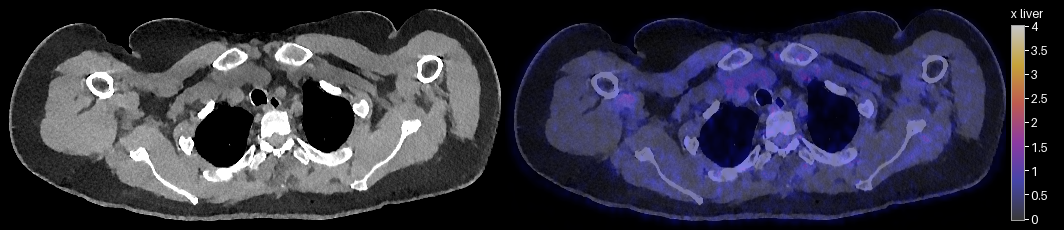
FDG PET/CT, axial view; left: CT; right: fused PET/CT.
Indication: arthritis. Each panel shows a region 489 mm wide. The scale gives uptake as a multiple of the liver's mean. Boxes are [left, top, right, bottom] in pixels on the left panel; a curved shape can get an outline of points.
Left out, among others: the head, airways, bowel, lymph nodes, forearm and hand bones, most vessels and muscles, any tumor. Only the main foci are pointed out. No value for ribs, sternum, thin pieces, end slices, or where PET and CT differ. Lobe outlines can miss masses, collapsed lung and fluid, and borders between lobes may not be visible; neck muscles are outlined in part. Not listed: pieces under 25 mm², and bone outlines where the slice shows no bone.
Level of the thoracic inlet.
Anatomy and uptake:
Left upper lobe: [304, 81, 355, 152]; mean uptake 0.2 times the liver's
Right upper lobe: [193, 106, 253, 169]; mean uptake 0.3 times the liver's
Left deep back muscles: [284, 158, 308, 181]; mean uptake 0.6 times the liver's
Right deep back muscles: [250, 159, 277, 186]; mean uptake 0.6 times the liver's
Left clavicle: [276, 43, 310, 65]; mean uptake 0.7 times the liver's
Right clavicle: [213, 47, 249, 69]; mean uptake 0.7 times the liver's
Left humerus: [419, 53, 442, 82]; mean uptake 0.3 times the liver's
Right humerus: [85, 70, 112, 97]; mean uptake 0.4 times the liver's
Left scapula: outline 405,121 419,121 421,125 404,139 389,161 369,176 366,189 354,188 354,182 363,179 380,162 393,154 402,137
Right scapula: outline 141,147 146,150 152,168 162,179 176,189 194,196 197,201 191,203 184,195 165,186 144,161 133,160 130,152
Vertebrae (parts of two levels): [259, 112, 292, 137] and outline 288,139 292,141 292,148 287,149 280,158 270,152 257,168 251,168 251,162 254,156 262,151 264,141 271,149 278,152 and [291, 149, 309, 163]; mean uptake 0.7 times the liver's
Right ribs: [198, 99, 214, 118] and [178, 136, 192, 153] and outline 253,146 255,149 248,164 233,170 223,180 213,181 203,177 201,171 204,170 213,168 221,171 229,170
Left ribs: [320, 81, 340, 93] and [354, 99, 368, 115] and outline 294,135 321,153 336,153 343,148 351,148 353,153 342,163 313,161